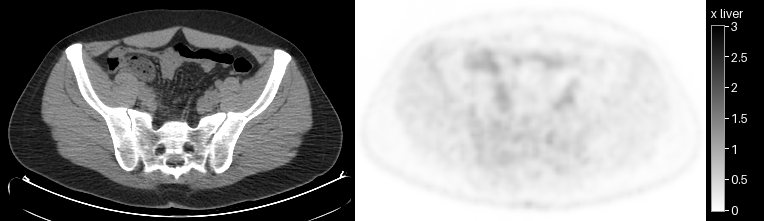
[18F]FDG PET/CT, axial view; CT on the left, PET in inverted gray scale on the right.
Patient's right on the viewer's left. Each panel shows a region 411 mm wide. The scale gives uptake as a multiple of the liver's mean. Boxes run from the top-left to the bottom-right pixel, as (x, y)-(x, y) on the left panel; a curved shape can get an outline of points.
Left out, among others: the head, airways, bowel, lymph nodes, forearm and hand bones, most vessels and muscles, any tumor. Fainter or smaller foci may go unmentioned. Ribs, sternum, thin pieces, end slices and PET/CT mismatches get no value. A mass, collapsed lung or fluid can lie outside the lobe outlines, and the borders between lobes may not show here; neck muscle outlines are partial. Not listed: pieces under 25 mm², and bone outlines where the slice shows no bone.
Pelvic level.
The left iliac artery is at (212, 79)-(219, 85). Right iliac artery at (140, 83)-(145, 89). Left iliac vein: (203, 92)-(218, 108). Right iliac vein: (139, 89)-(150, 99). The left paraspinal muscles are at (185, 172)-(203, 184). Right paraspinal muscles: (145, 171)-(171, 183). Left gluteus maximus, (218, 139)-(296, 183), about 0.2 x liver. The right gluteus maximus is at outline (55, 131) (69, 133) (101, 149) (122, 171) (134, 176) (138, 184) (122, 183) (69, 157) (58, 146), about 0.2 x liver. The left gluteus medius is at outline (296, 76) (302, 80) (306, 91) (306, 125) (299, 130) (238, 150) (238, 141) (245, 132) (283, 107), about 0.2 x liver. Right gluteus medius (42, 73)-(110, 145): about 0.3 x liver. The left gluteus minimus is at outline (288, 69) (291, 81) (282, 104) (269, 116) (252, 122) (270, 104), about 0.2 x liver. Right gluteus minimus, outline (65, 63) (79, 93) (97, 113) (98, 118) (83, 111) (69, 98) (62, 77), about 0.3 x liver. Left iliopsoas muscle, (215, 59)-(273, 111), about 0.2 x liver. Right iliopsoas muscle, (86, 63)-(140, 106), about 0.3 x liver. Left iliac bone outline (276, 50) (281, 50) (290, 57) (276, 92) (269, 104) (242, 127) (234, 143) (228, 167) (216, 172) (210, 152) (212, 139) (228, 113) (245, 112) (259, 99) (272, 76): about 0.4 x liver. The right iliac bone is at outline (74, 44) (81, 46) (81, 61) (94, 93) (111, 108) (126, 109) (137, 148) (136, 163) (131, 170) (126, 170) (119, 164) (106, 120) (81, 93) (72, 64) (65, 52), about 0.5 x liver. The sacrum is at (129, 111)-(223, 178), about 0.5 x liver.